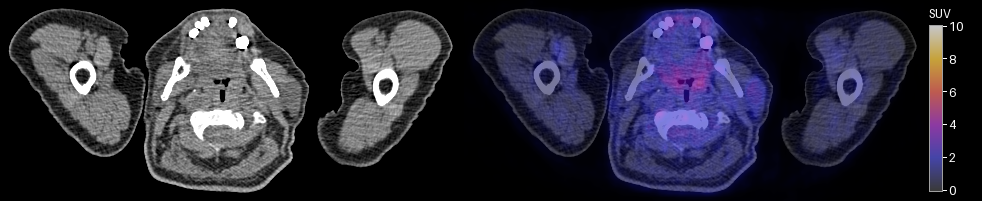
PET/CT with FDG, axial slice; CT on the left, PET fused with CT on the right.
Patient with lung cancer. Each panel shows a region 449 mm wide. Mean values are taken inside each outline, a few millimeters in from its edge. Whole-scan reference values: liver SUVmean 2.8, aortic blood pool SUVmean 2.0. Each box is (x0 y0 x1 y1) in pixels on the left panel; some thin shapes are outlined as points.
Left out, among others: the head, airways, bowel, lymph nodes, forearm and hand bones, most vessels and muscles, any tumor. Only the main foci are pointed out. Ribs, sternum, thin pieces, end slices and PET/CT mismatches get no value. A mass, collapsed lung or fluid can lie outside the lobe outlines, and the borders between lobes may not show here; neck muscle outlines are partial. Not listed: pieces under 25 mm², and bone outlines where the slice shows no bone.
Level of the upper cervical spine.
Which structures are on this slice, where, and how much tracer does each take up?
Left humerus, (373 67 397 106), SUVmean 1.0. Right humerus, (70 61 95 94), SUVmean 0.8. The cervical vertebrae (parts of two levels) are at (190 110 235 138) and (253 113 265 122) and (238 114 243 127), SUVmean 2.1.
A focus of increased uptake lies at the level of the upper neck, near the midline, in front of the spine, at (230 74 239 87); peak SUV 4.3 in this picture.